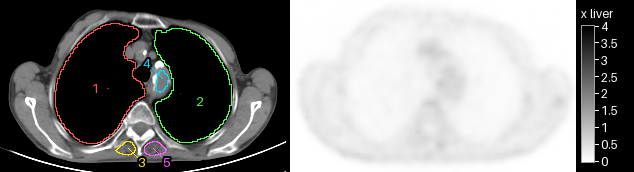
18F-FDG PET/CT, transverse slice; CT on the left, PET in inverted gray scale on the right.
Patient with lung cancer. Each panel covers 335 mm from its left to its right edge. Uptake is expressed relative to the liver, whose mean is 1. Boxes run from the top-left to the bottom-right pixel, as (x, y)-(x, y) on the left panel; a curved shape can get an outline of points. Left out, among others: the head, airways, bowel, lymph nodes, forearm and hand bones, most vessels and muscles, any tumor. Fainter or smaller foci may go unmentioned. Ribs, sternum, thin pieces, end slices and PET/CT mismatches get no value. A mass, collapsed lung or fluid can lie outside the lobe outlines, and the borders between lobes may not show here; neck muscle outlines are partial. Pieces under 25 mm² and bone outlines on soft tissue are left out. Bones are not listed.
Chest.
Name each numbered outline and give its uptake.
1: right upper lobe, mean uptake 0.1 times the liver's
2: left upper lobe, mean uptake 0.1 times the liver's
3: right deep back muscles
4: aorta
5: left deep back muscles